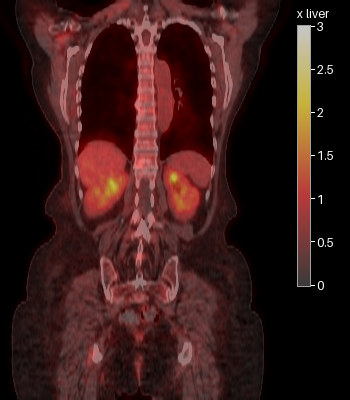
FDG PET/CT, coronal reformat; fused image.
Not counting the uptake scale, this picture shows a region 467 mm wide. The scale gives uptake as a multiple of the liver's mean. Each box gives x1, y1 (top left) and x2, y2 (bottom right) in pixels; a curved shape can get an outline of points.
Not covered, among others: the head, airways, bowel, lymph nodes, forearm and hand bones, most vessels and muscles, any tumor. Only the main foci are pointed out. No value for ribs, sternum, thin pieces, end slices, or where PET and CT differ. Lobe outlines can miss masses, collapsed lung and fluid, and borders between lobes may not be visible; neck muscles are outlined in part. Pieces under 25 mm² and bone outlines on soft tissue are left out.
The plane lies in the back part of the trunk.
Outlined structures:
- Left kidney: x1=164 y1=169 x2=198 y2=221; about 1.3 x liver
- Right kidney: x1=83 y1=172 x2=127 y2=218; about 1.3 x liver
- Liver: x1=78 y1=141 x2=125 y2=186; here 1.0 times the whole liver's mean
- Lower lobe of the left lung: x1=157 y1=44 x2=212 y2=161; about 0.3 x liver
- Lower lobe of the right lung: x1=78 y1=56 x2=137 y2=158; about 0.3 x liver
- Upper lobe of the left lung: x1=159 y1=25 x2=210 y2=77; about 0.3 x liver
- Upper lobe of the right lung: x1=82 y1=25 x2=134 y2=80; about 0.3 x liver
- Spleen: x1=166 y1=153 x2=210 y2=186; about 0.8 x liver
- Aorta: x1=154 y1=59 x2=172 y2=133; about 0.8 x liver
- Left paraspinal muscles: x1=143 y1=231 x2=176 y2=277 and x1=149 y1=3 x2=164 y2=21; about 0.4 x liver
- Right paraspinal muscles: x1=100 y1=228 x2=134 y2=277 and x1=127 y1=6 x2=142 y2=21; about 0.4 x liver
- Left gluteus maximus: x1=179 y1=272 x2=218 y2=399; about 0.3 x liver
- Right gluteus maximus: x1=59 y1=272 x2=103 y2=399; about 0.3 x liver
- Left psoas muscle: x1=157 y1=178 x2=166 y2=211
- Right psoas muscle: x1=124 y1=175 x2=131 y2=205
- Left iliac bone: x1=162 y1=256 x2=178 y2=299; about 0.5 x liver
- Left ischium: x1=179 y1=341 x2=191 y2=365; about 0.3 x liver
- Right iliac bone: x1=100 y1=256 x2=116 y2=299; about 0.5 x liver
- Right ischium: x1=92 y1=344 x2=101 y2=361
- Sacrum: x1=111 y1=272 x2=168 y2=302; about 0.6 x liver
- Left clavicle: x1=216 y1=9 x2=221 y2=15
- Right clavicle: x1=70 y1=22 x2=78 y2=30
- Left scapula: outline 212,34 221,34 223,37 224,61 227,62 231,81 227,105 224,105 226,87 222,50 219,44 214,43 212,40 and x1=222 y1=9 x2=236 y2=18
- Right scapula: outline 68,47 78,47 78,52 71,55 69,59 65,97 66,118 64,118 61,111 60,97 61,84 67,71 and x1=51 y1=22 x2=67 y2=33
- Vertebrae (parts of 17 levels): x1=144 y1=6 x2=147 y2=11 and x1=143 y1=16 x2=149 y2=24 and x1=127 y1=19 x2=163 y2=30 and x1=137 y1=31 x2=154 y2=49 and x1=138 y1=50 x2=153 y2=61 and x1=138 y1=62 x2=153 y2=77 and x1=138 y1=78 x2=153 y2=90 and x1=137 y1=91 x2=153 y2=102 and x1=136 y1=103 x2=154 y2=118 and x1=135 y1=119 x2=156 y2=133 and x1=134 y1=134 x2=157 y2=149 and x1=133 y1=153 x2=157 y2=171 and x1=135 y1=172 x2=155 y2=190 and x1=135 y1=194 x2=137 y2=202 and x1=151 y1=194 x2=153 y2=205 and x1=130 y1=209 x2=137 y2=221 and outline 149,212 152,212 154,221 160,222 161,227 153,227 150,224 148,240 145,240 141,230 138,236 133,236 138,225 141,224 141,219 144,219 145,227 149,227 and x1=138 y1=241 x2=142 y2=255 and x1=136 y1=256 x2=140 y2=265; about 0.8 x liver
- Right ribs: x1=118 y1=19 x2=125 y2=24 and x1=131 y1=34 x2=136 y2=40 and x1=85 y1=44 x2=90 y2=58 and x1=79 y1=66 x2=83 y2=74 and x1=76 y1=81 x2=80 y2=90 and x1=76 y1=94 x2=80 y2=102 and x1=78 y1=106 x2=80 y2=118 and x1=78 y1=122 x2=80 y2=133 and x1=75 y1=141 x2=77 y2=152 and x1=75 y1=166 x2=77 y2=177 and x1=79 y1=187 x2=81 y2=196
- Left ribs: outline 168,19 187,19 188,22 194,22 200,33 198,33 197,30 194,30 193,27 190,27 189,24 173,24 172,21 171,24 165,24 and x1=155 y1=34 x2=159 y2=40 and x1=205 y1=47 x2=210 y2=55 and x1=210 y1=62 x2=214 y2=71 and x1=211 y1=78 x2=215 y2=86 and x1=212 y1=97 x2=215 y2=105 and x1=211 y1=116 x2=213 y2=127 and x1=213 y1=137 x2=216 y2=149 and x1=211 y1=166 x2=214 y2=177 and x1=206 y1=191 x2=208 y2=199
On PET there is increased uptake at x1=172 y1=175 x2=175 y2=180, in or next to the left kidney (up to 2.3 x liver). Increased uptake in or close to the right kidney lies at x1=110 y1=181 x2=115 y2=190; up to 2.3 x liver.